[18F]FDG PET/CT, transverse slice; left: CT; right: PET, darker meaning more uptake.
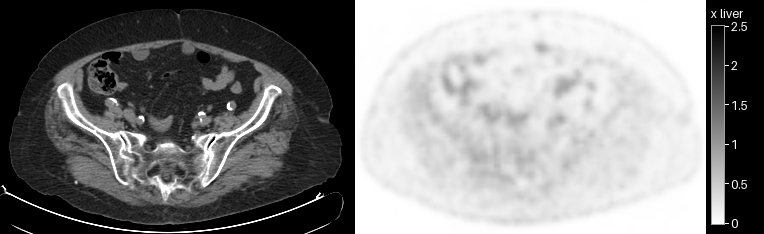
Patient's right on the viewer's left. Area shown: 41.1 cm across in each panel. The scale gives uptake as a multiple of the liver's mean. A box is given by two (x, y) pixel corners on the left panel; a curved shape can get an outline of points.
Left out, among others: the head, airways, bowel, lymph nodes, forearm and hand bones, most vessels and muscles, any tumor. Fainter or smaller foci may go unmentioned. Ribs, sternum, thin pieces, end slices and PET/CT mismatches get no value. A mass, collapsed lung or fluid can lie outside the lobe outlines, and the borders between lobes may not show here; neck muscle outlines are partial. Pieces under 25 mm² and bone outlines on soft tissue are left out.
The slice passes through the pelvis.
[{"structure": "left iliac artery", "location": "(227, 101)-(235, 110)"}, {"structure": "right iliac artery", "location": "(106, 98)-(115, 105)"}, {"structure": "left iliac vein", "location": "(199, 116)-(210, 125)"}, {"structure": "right iliac vein", "location": "(123, 110)-(135, 120)"}, {"structure": "left deep back muscles", "location": "(172, 191)-(189, 204)"}, {"structure": "right deep back muscles", "location": "(136, 186)-(160, 202)", "uptake": "mean uptake 0.4 times the liver's"}, {"structure": "left gluteus maximus", "location": "outline (261, 158) (275, 159) (278, 162) (277, 170) (246, 181) (211, 201) (202, 202) (201, 197) (205, 192) (228, 171)", "uptake": "mean uptake 0.3 times the liver's"}, {"structure": "right gluteus maximus", "location": "(66, 156)-(130, 200)", "uptake": "mean uptake 0.3 times the liver's"}, {"structure": "left gluteus medius", "location": "outline (281, 108) (289, 111) (292, 122) (285, 147) (278, 152) (249, 156) (226, 166) (229, 156) (265, 131)", "uptake": "mean uptake 0.3 times the liver's"}, {"structure": "right gluteus medius", "location": "(47, 116)-(108, 163)", "uptake": "mean uptake 0.4 times the liver's"}, {"structure": "left gluteus minimus", "location": "(243, 120)-(267, 139)"}, {"structure": "right gluteus minimus", "location": "(68, 122)-(88, 134)"}, {"structure": "left iliopsoas", "location": "outline (258, 94) (262, 95) (261, 102) (248, 121) (230, 130) (222, 131) (217, 128) (217, 115) (223, 112) (241, 114)", "uptake": "mean uptake 0.2 times the liver's"}, {"structure": "right iliopsoas", "location": "(77, 102)-(123, 131)", "uptake": "mean uptake 0.4 times the liver's"}, {"structure": "left ilium", "location": "outline (272, 85) (279, 88) (280, 92) (274, 98) (265, 119) (235, 141) (217, 175) (204, 186) (202, 179) (206, 167) (206, 152) (214, 139) (213, 135) (234, 131) (248, 122) (259, 109) (266, 89)", "uptake": "mean uptake 0.5 times the liver's"}, {"structure": "right ilium", "location": "outline (64, 83) (70, 84) (76, 108) (86, 120) (109, 133) (122, 132) (124, 155) (130, 160) (128, 184) (125, 185) (117, 179) (103, 142) (65, 113) (57, 93) (57, 89)", "uptake": "mean uptake 0.6 times the liver's"}, {"structure": "sacrum", "location": "(123, 132)-(211, 199)", "uptake": "mean uptake 0.4 times the liver's"}]